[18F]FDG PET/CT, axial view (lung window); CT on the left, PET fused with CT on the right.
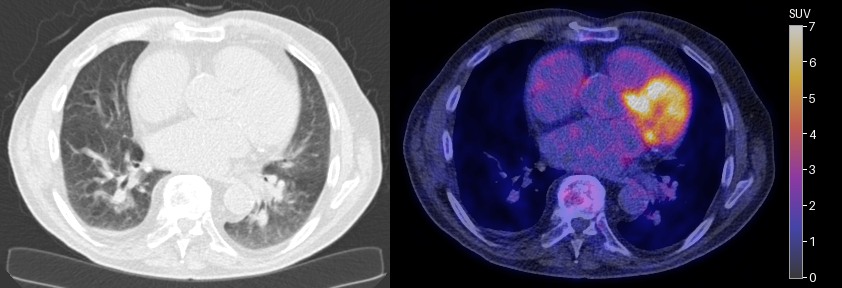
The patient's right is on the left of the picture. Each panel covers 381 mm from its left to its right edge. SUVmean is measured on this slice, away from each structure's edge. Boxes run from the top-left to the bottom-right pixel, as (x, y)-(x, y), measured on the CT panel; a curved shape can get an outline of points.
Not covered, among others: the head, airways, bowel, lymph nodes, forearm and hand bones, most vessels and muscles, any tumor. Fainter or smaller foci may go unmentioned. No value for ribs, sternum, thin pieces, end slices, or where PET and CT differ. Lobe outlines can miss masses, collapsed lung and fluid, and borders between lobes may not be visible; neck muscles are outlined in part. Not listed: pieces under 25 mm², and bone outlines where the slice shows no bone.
Chest.
[{"structure": "left lower lobe", "location": "(223, 163)-(326, 250)", "uptake": "SUVmean 0.9"}, {"structure": "right lower lobe", "location": "(60, 127)-(170, 229) and (120, 178)-(127, 188) and (132, 162)-(138, 167)", "uptake": "SUVmean 0.6"}, {"structure": "right middle lobe", "location": "(62, 41)-(147, 137)", "uptake": "SUVmean 0.5"}, {"structure": "left upper lobe", "location": "(271, 50)-(330, 177)", "uptake": "SUVmean 0.7"}, {"structure": "myocardium", "location": "(234, 70)-(295, 145)", "uptake": "SUVmean 5.1"}, {"structure": "left atrium", "location": "(153, 115)-(247, 173)", "uptake": "SUVmean 1.7"}, {"structure": "right atrium", "location": "(136, 54)-(189, 119)", "uptake": "SUVmean 1.9"}, {"structure": "left ventricle", "location": "(225, 90)-(279, 134)", "uptake": "SUVmean 4.4"}, {"structure": "right ventricle", "location": "(210, 46)-(270, 85)", "uptake": "SUVmean 2.1"}, {"structure": "aorta", "location": "(186, 75)-(225, 114) and (223, 183)-(253, 216)", "uptake": "SUVmean 1.6"}, {"structure": "left deep back muscles", "location": "(188, 243)-(230, 266)", "uptake": "SUVmean 0.8"}, {"structure": "right deep back muscles", "location": "(133, 241)-(176, 263)", "uptake": "SUVmean 0.7"}, {"structure": "left scapula", "location": "(331, 179)-(357, 207)"}, {"structure": "sternum", "location": "(181, 26)-(223, 40)"}, {"structure": "vertebrae (parts of two levels)", "location": "(148, 175)-(210, 246) and (177, 238)-(190, 257)", "uptake": "SUVmean 1.9"}, {"structure": "right ribs", "location": "(74, 47)-(95, 65) and (53, 86)-(65, 111) and (49, 132)-(58, 160) and outline (54, 192) (61, 198) (76, 222) (84, 229) (84, 233) (91, 240) (102, 245) (96, 245) (86, 239) (68, 222) (59, 208)"}, {"structure": "left ribs", "location": "(290, 46)-(319, 73) and (330, 104)-(338, 129) and (328, 157)-(338, 186) and outline (314, 218) (318, 219) (312, 231) (301, 242) (280, 253) (290, 245) (291, 240) (303, 227) and outline (208, 219) (211, 220) (218, 235) (234, 251) (235, 255) (214, 248) (213, 240) (205, 227)"}]